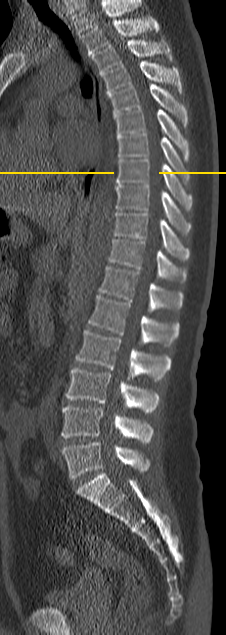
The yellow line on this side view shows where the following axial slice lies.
Level: T8.
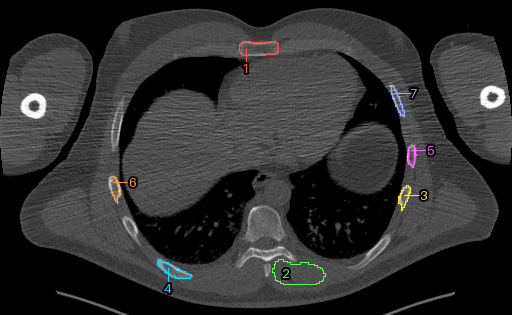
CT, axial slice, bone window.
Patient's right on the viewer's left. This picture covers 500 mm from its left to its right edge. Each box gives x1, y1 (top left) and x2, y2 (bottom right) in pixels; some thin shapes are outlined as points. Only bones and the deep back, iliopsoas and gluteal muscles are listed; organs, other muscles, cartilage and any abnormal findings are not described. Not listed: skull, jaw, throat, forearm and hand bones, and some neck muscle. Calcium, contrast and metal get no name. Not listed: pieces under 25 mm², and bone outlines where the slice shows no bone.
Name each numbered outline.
1: sternum
2: left deep back muscles
3: left 7th rib
4: right 8th rib
5: left 6th rib
6: right 6th rib
7: left 5th rib
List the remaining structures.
Part of T7: x1=264 y1=264 x2=270 y2=275
T8 vertebra: x1=246 y1=205 x2=283 y2=241 and outline 278,245 287,248 296,260 291,261 285,255 277,255 267,261 259,256 251,256 242,266 235,264 248,248 270,250
Left 8th rib: outline 388,234 390,234 390,240 384,249 367,264 357,269 348,267 359,264 366,254
Right 5th rib: x1=111 y1=102 x2=123 y2=150
Right 7th rib: x1=123 y1=216 x2=139 y2=244
Left humerus: x1=479 y1=85 x2=506 y2=109
Right humerus: x1=20 y1=92 x2=47 y2=119
Right deep back muscles: x1=211 y1=261 x2=262 y2=287